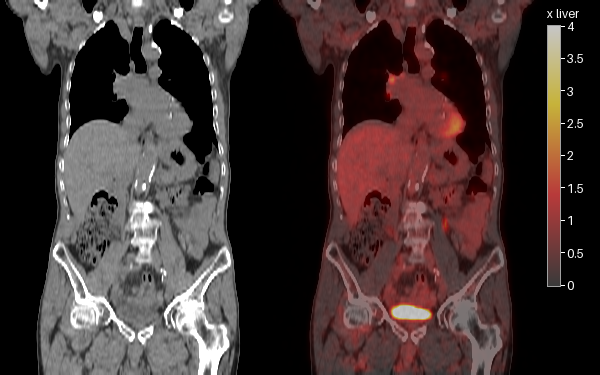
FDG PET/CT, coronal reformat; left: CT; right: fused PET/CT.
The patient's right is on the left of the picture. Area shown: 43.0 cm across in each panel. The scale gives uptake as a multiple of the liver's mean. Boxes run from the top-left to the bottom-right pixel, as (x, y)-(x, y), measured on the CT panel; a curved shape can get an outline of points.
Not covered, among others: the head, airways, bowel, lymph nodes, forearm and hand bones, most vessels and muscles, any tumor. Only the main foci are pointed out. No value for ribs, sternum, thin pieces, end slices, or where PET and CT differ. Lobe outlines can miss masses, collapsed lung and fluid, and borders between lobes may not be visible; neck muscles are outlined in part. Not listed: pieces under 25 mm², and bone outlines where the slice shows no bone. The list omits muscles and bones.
The plane lies in the middle of the trunk.
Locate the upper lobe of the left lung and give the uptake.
At (153, 22)-(214, 133); about 0.2 x liver.
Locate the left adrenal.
At (157, 178)-(159, 183).
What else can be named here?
Pulmonary artery: (119, 78)-(146, 86) and (150, 69)-(160, 77); about 0.8 x liver
Right common iliac vein: (127, 253)-(135, 261)
Bladder: (117, 303)-(157, 321); peak above the display maximum of 4 x liver
Lower lobe of the left lung: (210, 134)-(216, 143)
Left iliac artery: (159, 266)-(172, 286)
Right iliac artery: (116, 266)-(139, 274) and (108, 272)-(114, 286)
Stomach with its contents: (160, 141)-(196, 180); about 0.7 x liver
Left ventricle: (158, 106)-(184, 130); about 1.1 x liver
Heart muscle: outline (169, 103) (180, 103) (187, 112) (191, 127) (186, 133) (180, 133) (179, 136) (160, 136) (155, 130) (156, 125) (162, 131) (178, 131) (179, 128) (184, 127) (185, 122) (180, 112); up to 2.1 x liver
Upper lobe of the right lung: (70, 22)-(129, 93); about 0.2 x liver
Aorta: (136, 141)-(155, 186) and (144, 47)-(158, 58); about 0.8 x liver
Right atrium: (126, 112)-(142, 127); about 0.8 x liver
Right iliac vein: (112, 278)-(115, 283)
Spleen: (209, 162)-(219, 183); about 0.6 x liver
Left atrium: (130, 87)-(167, 124); about 0.8 x liver
Lower lobe of the right lung: (86, 106)-(127, 121) and (70, 125)-(77, 133)
Left iliac vein: (152, 250)-(160, 268) and (165, 281)-(172, 302)
Liver: (65, 119)-(139, 221); mean uptake on this slice 1.0 times the whole liver's mean
Middle lobe of the right lung: (70, 87)-(125, 124); about 0.2 x liver
Pancreas: (160, 169)-(174, 183); about 0.7 x liver
IVC: (115, 162)-(132, 224) and (122, 119)-(138, 152); about 0.8 x liver
Focal uptake in the chest, right of the midline, next to the upper lobe of the right lung and the pulmonary artery, at (117, 75)-(120, 80): up to 2.0 x liver.